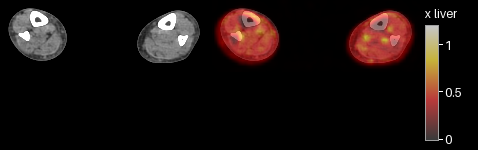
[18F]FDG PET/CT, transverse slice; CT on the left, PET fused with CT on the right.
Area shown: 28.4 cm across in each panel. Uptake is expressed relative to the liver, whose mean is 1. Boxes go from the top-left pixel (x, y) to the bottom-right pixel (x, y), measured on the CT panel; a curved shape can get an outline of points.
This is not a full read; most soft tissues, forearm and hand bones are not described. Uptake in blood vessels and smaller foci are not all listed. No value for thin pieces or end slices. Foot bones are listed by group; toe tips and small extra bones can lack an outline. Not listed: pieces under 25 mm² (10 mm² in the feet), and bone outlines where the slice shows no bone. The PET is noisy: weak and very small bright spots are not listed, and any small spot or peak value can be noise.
Lower legs.
| Structure | Location | Uptake |
|---|---|---|
| left fibula | (178, 35) to (187, 45) | - |
| right fibula | (19, 31) to (29, 40) | - |
| left tibia | (158, 13) to (176, 30) | about 0.2 x liver |
| right tibia | (30, 11) to (47, 26) | about 0.3 x liver |